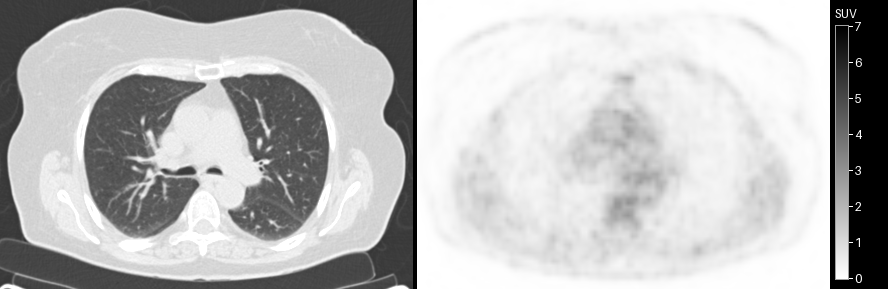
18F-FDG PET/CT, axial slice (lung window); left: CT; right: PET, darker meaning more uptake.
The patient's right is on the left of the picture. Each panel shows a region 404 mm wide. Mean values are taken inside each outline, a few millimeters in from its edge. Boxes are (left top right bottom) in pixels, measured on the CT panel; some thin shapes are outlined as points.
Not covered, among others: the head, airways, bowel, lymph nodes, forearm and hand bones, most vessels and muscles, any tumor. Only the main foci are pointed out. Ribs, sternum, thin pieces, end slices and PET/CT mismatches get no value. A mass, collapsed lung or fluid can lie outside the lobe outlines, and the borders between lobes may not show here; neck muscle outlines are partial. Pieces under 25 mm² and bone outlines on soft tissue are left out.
Thoracic level.
Outlined structures:
Left lower lobe: (228 194 304 241); SUVmean about 0.6
Right lower lobe: outline 191,178 198,182 198,187 188,198 176,221 159,233 146,236 167,222 179,210 191,187
Left upper lobe: (220 74 328 221); SUVmean about 0.4
Right upper lobe: (85 74 205 238); SUVmean about 0.5
Aorta: (174 105 208 139) and (215 178 244 207); SUVmean about 1.6
Pulmonary artery: (189 111 256 182); SUVmean about 1.6
Left deep back muscles: (209 242 247 259); SUVmean about 0.8
Right deep back muscles: (160 242 198 259); SUVmean about 0.9
Left scapula: (320 182 359 234)
Right scapula: (58 190 98 242)
Sternum: (195 64 222 79)
Vertebrae (parts of two levels): outline 199,192 207,192 213,197 219,222 214,227 208,219 200,217 190,230 200,235 217,231 233,235 233,242 215,239 204,247 191,239 182,239 176,244 169,242 171,235 189,230 189,203 and (200 246 205 254); SUVmean about 2.3
Right ribs: (135 66 146 73) and (77 106 88 159) and (85 195 102 228) and (120 240 151 250)
Left ribs: (325 108 335 150) and (317 185 328 214) and (271 234 304 250)